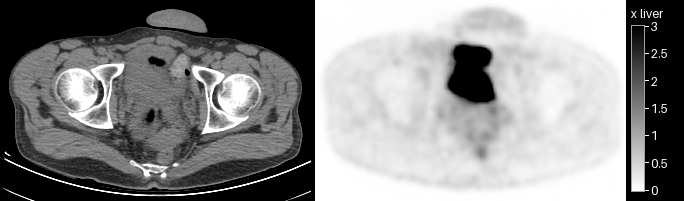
FDG PET/CT, axial slice; CT on the left, PET in inverted gray scale on the right.
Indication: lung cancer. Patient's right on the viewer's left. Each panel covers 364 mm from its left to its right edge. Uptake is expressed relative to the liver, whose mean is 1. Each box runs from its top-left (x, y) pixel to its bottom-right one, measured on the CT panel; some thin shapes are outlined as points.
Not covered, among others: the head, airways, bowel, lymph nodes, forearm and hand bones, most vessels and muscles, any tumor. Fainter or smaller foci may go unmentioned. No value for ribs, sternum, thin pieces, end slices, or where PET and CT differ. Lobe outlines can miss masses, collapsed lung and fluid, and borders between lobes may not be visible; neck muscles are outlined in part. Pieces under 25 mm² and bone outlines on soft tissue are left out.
Pelvis.
Outlined structures:
Bladder: (125, 63) to (182, 95); peak above the display maximum of 3 x liver
Left external iliac or femoral artery: (214, 52) to (222, 59)
Right external iliac or femoral artery: (98, 47) to (104, 54)
Left external iliac or femoral vein: (202, 55) to (213, 64)
Right external iliac or femoral vein: (106, 51) to (113, 59)
Left gluteus maximus: (181, 129) to (290, 173); about 0.3 x liver
Right gluteus maximus: (30, 127) to (132, 171); about 0.3 x liver
Left gluteus medius: (264, 82) to (293, 130); about 0.3 x liver
Right gluteus medius: (13, 64) to (48, 124); about 0.3 x liver
Left gluteus minimus: (254, 72) to (273, 121)
Right gluteus minimus: outline (43, 84) (46, 85) (53, 101) (68, 119) (59, 118) (46, 106) (41, 97)
Left iliopsoas muscle: (218, 52) to (246, 72); about 0.4 x liver
Right iliopsoas muscle: (71, 47) to (96, 63); about 0.4 x liver
Left pelvic bone around the acetabulum: outline (196, 66) (223, 74) (223, 79) (213, 88) (212, 101) (217, 106) (222, 105) (245, 117) (244, 120) (227, 129) (203, 133) (208, 108) (204, 86) (193, 72); about 0.4 x liver
Right pelvic bone around the acetabulum: (70, 64) to (123, 128); about 0.5 x liver
Coccyx or lowest sacrum: (130, 161) to (166, 176)
Left femur: (218, 74) to (260, 116); about 0.1 x liver
Right femur: (55, 68) to (96, 111); about 0.2 x liver
Increased uptake in or close to the bladder lies at (132, 44) to (179, 103); peak above the display maximum of 3 x liver.